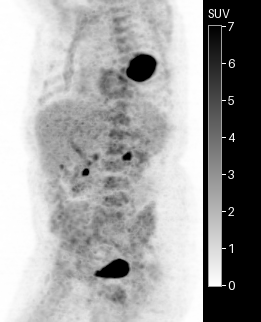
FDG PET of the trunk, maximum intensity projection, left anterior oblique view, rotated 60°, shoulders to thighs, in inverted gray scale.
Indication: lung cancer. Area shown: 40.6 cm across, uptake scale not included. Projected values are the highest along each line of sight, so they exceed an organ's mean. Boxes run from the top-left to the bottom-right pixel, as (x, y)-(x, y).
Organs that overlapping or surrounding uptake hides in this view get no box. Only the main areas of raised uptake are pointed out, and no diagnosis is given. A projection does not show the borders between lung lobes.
Visible uptake, head to foot:
- Liver: (30, 98)-(117, 183); around SUV 2.5 as projected
- Spleen: (123, 98)-(171, 156); around SUV 2.2 as projected
- Left kidney: (122, 123)-(156, 187); peak above the display maximum of SUV 7
- Right kidney: (66, 141)-(107, 198); peak above the display maximum of SUV 7
- Bladder: (83, 257)-(131, 282); peak above the display maximum of SUV 7
Increased uptake in the left lung field, in or next to the lower lobe of the left lung covers (125, 51)-(158, 81) (peak above the display maximum of SUV 7).
There is also increased uptake at (116, 212)-(121, 219) on this projection (SUV up to 4.4 here).